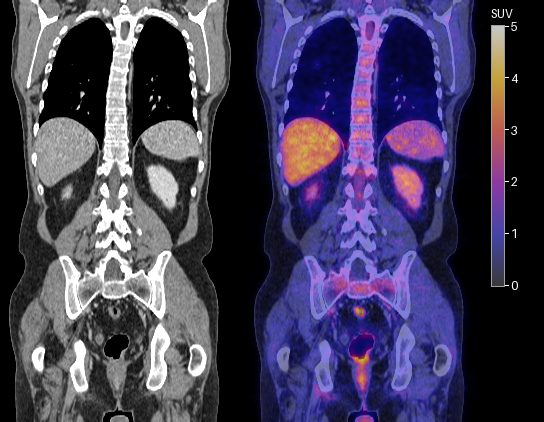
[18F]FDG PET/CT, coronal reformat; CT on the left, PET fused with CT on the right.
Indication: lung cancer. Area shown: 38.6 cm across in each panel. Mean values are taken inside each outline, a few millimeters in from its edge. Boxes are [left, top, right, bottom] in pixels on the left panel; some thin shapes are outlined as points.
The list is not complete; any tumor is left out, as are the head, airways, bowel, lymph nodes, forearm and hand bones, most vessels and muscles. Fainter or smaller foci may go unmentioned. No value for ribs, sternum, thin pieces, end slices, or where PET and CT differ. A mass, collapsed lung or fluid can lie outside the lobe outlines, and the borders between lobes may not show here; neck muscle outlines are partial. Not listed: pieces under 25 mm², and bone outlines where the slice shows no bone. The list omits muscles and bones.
The plane lies in the back part of the trunk.
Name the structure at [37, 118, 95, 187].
Liver, mean SUV 3.3.
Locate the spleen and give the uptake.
At [141, 120, 199, 160]; mean SUV 2.2.
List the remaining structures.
Lower lobe of the right lung: [38, 64, 109, 147]; mean SUV 0.8
Upper lobe of the right lung: [49, 19, 111, 76]; mean SUV 0.6
Left kidney: [146, 165, 177, 209]; mean SUV 2.8
Lower lobe of the left lung: [132, 49, 195, 143]; mean SUV 0.8
Right kidney: [61, 186, 71, 198]
Upper lobe of the left lung: [135, 17, 188, 70]; mean SUV 0.6